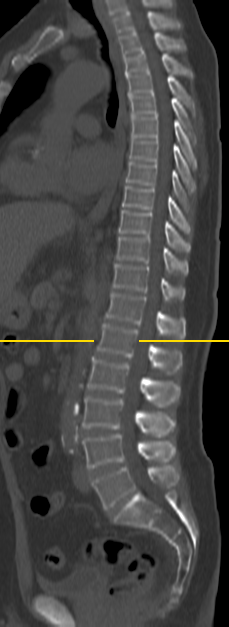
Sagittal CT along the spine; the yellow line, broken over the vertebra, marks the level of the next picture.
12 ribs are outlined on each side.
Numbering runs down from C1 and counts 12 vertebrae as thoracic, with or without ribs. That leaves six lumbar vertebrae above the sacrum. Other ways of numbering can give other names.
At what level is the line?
Level: L2.
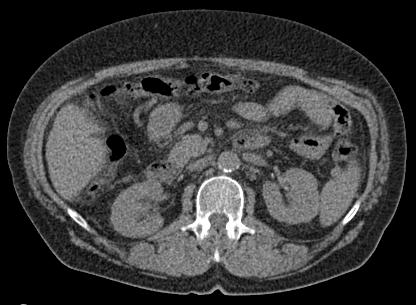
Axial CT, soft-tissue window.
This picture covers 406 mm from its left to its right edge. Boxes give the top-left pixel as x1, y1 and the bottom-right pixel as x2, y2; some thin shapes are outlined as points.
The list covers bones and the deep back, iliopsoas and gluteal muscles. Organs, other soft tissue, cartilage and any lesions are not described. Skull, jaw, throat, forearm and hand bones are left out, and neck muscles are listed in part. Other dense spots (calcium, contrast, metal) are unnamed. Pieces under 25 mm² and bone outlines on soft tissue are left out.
The L2 vertebra is at x1=182 y1=176 x2=254 y2=238. Left 12th rib at x1=344 y1=200 x2=360 y2=223. Right 12th rib at x1=67 y1=208 x2=87 y2=229. Left deep back muscles: x1=227 y1=234 x2=301 y2=275. The right deep back muscles are at x1=134 y1=234 x2=210 y2=273. Left psoas at x1=247 y1=190 x2=254 y2=216. The right psoas is at x1=182 y1=188 x2=190 y2=216.